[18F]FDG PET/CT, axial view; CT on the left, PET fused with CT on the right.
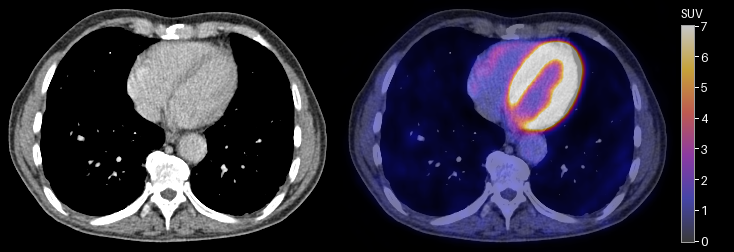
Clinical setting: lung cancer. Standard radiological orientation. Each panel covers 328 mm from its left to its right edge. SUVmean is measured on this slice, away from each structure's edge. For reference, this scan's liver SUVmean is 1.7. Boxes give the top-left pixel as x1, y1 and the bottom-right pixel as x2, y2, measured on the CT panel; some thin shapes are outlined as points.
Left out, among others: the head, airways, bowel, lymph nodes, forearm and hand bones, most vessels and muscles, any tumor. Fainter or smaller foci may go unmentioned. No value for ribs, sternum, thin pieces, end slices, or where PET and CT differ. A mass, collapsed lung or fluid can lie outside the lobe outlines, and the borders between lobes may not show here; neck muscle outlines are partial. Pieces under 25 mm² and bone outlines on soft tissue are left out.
Chest.
Left lower lobe, x1=191 y1=84 x2=293 y2=214, SUVmean about 0.6, well below the liver. The right lower lobe is at x1=40 y1=97 x2=164 y2=214 and x1=68 y1=93 x2=98 y2=101 and x1=124 y1=195 x2=130 y2=206 and x1=99 y1=192 x2=106 y2=200, SUVmean about 0.7, below the liver. Right middle lobe, outline 102,29 105,29 103,30 103,36 107,40 110,40 112,38 112,36 114,36 116,34 120,34 121,33 120,29 123,29 126,30 127,32 133,33 131,35 131,38 134,40 136,39 137,36 136,35 141,36 142,38 147,38 148,40 155,40 155,42 150,43 149,45 145,46 141,51 136,53 135,59 132,61 132,65 130,66 129,72 127,73 126,82 124,83 124,86 126,87 126,94 129,97 130,102 119,102 118,100 110,100 107,99 106,97 102,97 99,96 98,94 94,94 93,92 71,92 67,96 63,96 61,99 56,100 55,102 51,103 50,105 47,106 48,87 49,87 48,88 48,92 50,93 52,87 55,86 53,78 54,73 56,72 57,67 59,66 60,61 63,58 64,58 62,61 63,62 65,61 65,63 63,64 62,61 60,63 57,71 59,73 60,71 63,70 62,67 64,68 68,67 68,59 72,58 70,55 73,56 76,55 74,50 77,51 79,50 78,54 82,56 81,59 79,58 77,60 75,59 74,62 76,64 77,63 83,63 85,61 88,64 94,58 90,56 89,57 90,59 88,60 84,57 84,52 92,55 97,60 100,56 100,52 99,51 100,49 104,52 103,55 104,59 107,56 107,51 111,49 113,51 107,57 108,61 106,64 105,65 101,65 100,67 96,69 96,72 98,75 99,85 102,89 110,89 113,91 121,91 122,90 120,88 116,87 116,85 122,82 121,80 118,79 116,81 113,76 114,72 115,72 117,73 116,75 118,78 121,77 125,78 126,77 128,71 128,67 131,62 130,60 134,57 134,54 133,53 129,54 128,55 130,56 125,58 125,60 128,62 126,64 124,62 118,62 118,59 119,58 123,58 125,55 123,53 118,52 121,50 121,46 120,45 126,51 129,51 131,48 131,44 126,40 124,32 122,32 119,36 113,39 110,44 110,46 99,37 93,38 95,35 98,36 102,33 100,31 96,31 96,30 101,30, SUVmean about 0.6, well below the liver. Left upper lobe at outline 234,33 234,37 246,36 269,50 280,63 287,85 265,86 243,108 227,114 230,104 234,106 238,102 233,100 240,85 240,64 231,43. The myocardium is at outline 217,49 229,50 235,55 239,64 239,85 226,111 218,119 204,122 200,120 202,117 219,105 230,86 228,60 217,57 195,80 182,86 175,97 173,86 188,67, over SUV 7, where the scale ends. The left atrium is at x1=167 y1=100 x2=201 y2=126, SUVmean about 3.5, well above the liver. The right atrium is at x1=125 y1=61 x2=170 y2=120, SUVmean about 1.4, below the liver. The left ventricle is at x1=176 y1=58 x2=230 y2=116, SUVmean about 4.3, well above the liver. The right ventricle is at x1=142 y1=40 x2=218 y2=88, SUVmean about 3.3, above the liver. The aorta is at x1=177 y1=133 x2=207 y2=163, SUVmean about 1.4, below the liver. The left deep back muscles are at x1=171 y1=209 x2=216 y2=231, SUVmean about 0.8. The right deep back muscles are at x1=124 y1=210 x2=163 y2=231, SUVmean about 0.9. Sternum at x1=162 y1=25 x2=180 y2=38. Vertebrae (parts of two levels): x1=151 y1=156 x2=187 y2=179 and x1=151 y1=184 x2=184 y2=203 and x1=156 y1=203 x2=178 y2=225 and x1=142 y1=204 x2=149 y2=214. Right ribs: x1=42 y1=66 x2=53 y2=92 and x1=34 y1=113 x2=41 y2=132 and x1=34 y1=144 x2=41 y2=165 and outline 148,183 151,193 133,213 112,222 94,222 116,214 133,204 144,193 and x1=45 y1=189 x2=66 y2=214. Left ribs at x1=253 y1=35 x2=269 y2=48 and x1=293 y1=86 x2=300 y2=109 and x1=294 y1=127 x2=300 y2=146 and x1=290 y1=160 x2=298 y2=182 and outline 187,184 199,202 217,214 232,220 219,220 199,211 184,192 and x1=256 y1=195 x2=283 y2=219.